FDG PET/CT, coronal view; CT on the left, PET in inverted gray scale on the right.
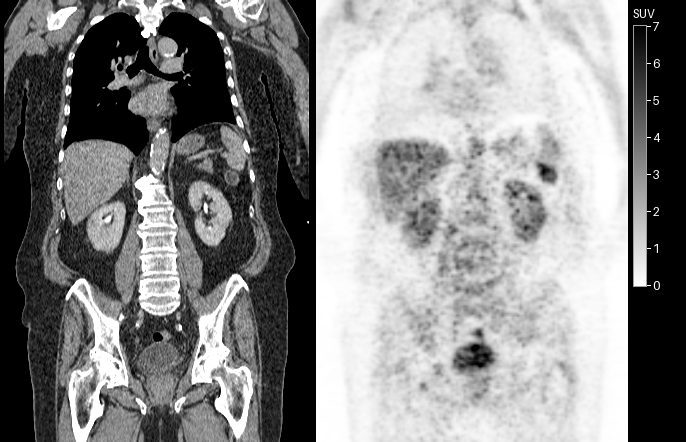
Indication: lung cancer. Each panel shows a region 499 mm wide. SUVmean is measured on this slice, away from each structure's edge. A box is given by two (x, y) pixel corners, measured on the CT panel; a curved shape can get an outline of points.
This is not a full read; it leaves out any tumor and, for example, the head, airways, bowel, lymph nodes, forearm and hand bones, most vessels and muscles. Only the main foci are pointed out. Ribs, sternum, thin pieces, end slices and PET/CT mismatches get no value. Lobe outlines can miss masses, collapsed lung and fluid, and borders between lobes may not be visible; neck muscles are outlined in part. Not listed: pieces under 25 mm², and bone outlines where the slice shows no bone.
The plane lies in the middle of the trunk.
Outlined structures:
Right adrenal gland: (126, 172)-(128, 184)
Urinary bladder: (138, 346)-(176, 370); peak above SUV 7, the top of the scale
Left kidney: (188, 180)-(231, 246); SUVmean 3.6
Right kidney: (87, 200)-(125, 252); SUVmean 3.6
Liver: (62, 140)-(132, 224); SUVmean 3.0 away from the foci
Left lower lobe: (171, 88)-(234, 141); SUVmean 0.5
Right lower lobe: (63, 92)-(147, 154); SUVmean 0.7
Right middle lobe: (72, 81)-(114, 96); SUVmean 0.6
Left upper lobe: (159, 13)-(225, 96); SUVmean 0.5
Right upper lobe: (71, 13)-(145, 83); SUVmean 0.5
Pancreas: (197, 159)-(212, 171); SUVmean 2.0
Spleen: (220, 127)-(246, 169); SUVmean 2.2
Stomach: (176, 133)-(203, 154); SUVmean 2.2
Left atrium: (134, 86)-(167, 113); SUVmean 1.7
Aorta: (149, 129)-(168, 175) and (157, 39)-(176, 55); SUVmean 2.3
Portal and splenic vein: (199, 150)-(213, 158) and (222, 154)-(226, 156)
Pulmonary artery: (162, 60)-(181, 74) and (117, 79)-(138, 85); SUVmean 1.7
Left gluteus medius: (233, 288)-(253, 360); SUVmean 1.1
Right gluteus medius: (59, 300)-(81, 374); SUVmean 1.2
Left gluteus minimus: (222, 311)-(239, 360); SUVmean 1.0
Right gluteus minimus: (74, 311)-(95, 368); SUVmean 1.0
Left iliopsoas: outline (176, 212) (180, 215) (196, 256) (199, 258) (199, 286) (196, 288) (196, 295) (201, 298) (211, 290) (220, 290) (222, 292) (222, 297) (208, 314) (200, 312) (193, 296) (188, 293) (183, 284) (183, 272) (179, 263) (180, 247) (177, 242) (179, 223) (176, 220); SUVmean 1.5
Right psoas: (116, 214)-(138, 297); SUVmean 2.3 away from the focus
Right iliopsoas: (96, 294)-(121, 317); SUVmean 1.4
Left ilium and acetabulum: outline (232, 273) (240, 275) (248, 289) (245, 287) (239, 288) (227, 305) (222, 317) (220, 340) (229, 351) (225, 357) (206, 361) (205, 370) (211, 378) (210, 381) (191, 383) (192, 367) (200, 340) (200, 317) (209, 315) (218, 306); SUVmean 1.5
Left inferior pubic (ischiopubic) ramus and ischium: (174, 397)-(184, 411)
Right ilium and acetabulum: outline (80, 277) (86, 281) (93, 301) (99, 310) (117, 322) (117, 342) (126, 369) (126, 381) (128, 382) (126, 385) (113, 385) (112, 378) (115, 375) (115, 369) (112, 365) (107, 360) (93, 359) (91, 357) (90, 350) (94, 347) (96, 328) (94, 327) (94, 320) (84, 303) (74, 293) (65, 299) (69, 288); SUVmean 1.7
Right inferior pubic (ischiopubic) ramus and ischium: (136, 399)-(145, 413)
Sacrum: (141, 302)-(178, 314); SUVmean 2.6
Left femur: (204, 354)-(251, 439); SUVmean 1.0
Right femur: (68, 358)-(114, 441); SUVmean 1.0
Left humerus: (238, 0)-(263, 18); SUVmean 0.9
Left scapula: outline (216, 0) (237, 0) (237, 8) (245, 20) (241, 21) (236, 18) (231, 6) (218, 5); SUVmean 1.4
Right scapula: (47, 6)-(75, 31); SUVmean 1.4
Vertebrae (parts of 8 levels): (122, 0)-(175, 18) and (141, 19)-(157, 35) and (135, 174)-(156, 186) and (138, 184)-(170, 207) and (138, 208)-(176, 227) and (136, 232)-(175, 252) and (141, 255)-(177, 274) and (140, 277)-(178, 297); SUVmean 2.6
Right ribs: (118, 0)-(125, 6) and (135, 15)-(139, 21) and (90, 17)-(103, 25) and (77, 36)-(82, 42) and (68, 52)-(73, 59) and (66, 67)-(71, 76) and (65, 86)-(70, 95) and (65, 105)-(68, 115) and (62, 125)-(65, 138) and (59, 150)-(62, 162) and (57, 178)-(61, 188) and (61, 210)-(64, 218)
Left ribs: (173, 0)-(184, 8) and (200, 17)-(210, 23) and (216, 32)-(223, 38) and (224, 47)-(229, 55) and (226, 62)-(231, 68) and (228, 79)-(232, 87) and (232, 96)-(236, 106) and (236, 116)-(242, 128) and (244, 140)-(248, 153) and (250, 170)-(253, 181) and (249, 206)-(253, 214)
On PET there is increased uptake at (204, 225)-(220, 235), (211, 195)-(222, 201) and (214, 215)-(228, 222), in or next to the left kidney (brightest of these: peak SUV 6.5 in this picture). On PET there is increased uptake at (92, 210)-(115, 242) and (105, 202)-(119, 213), in or next to the right kidney (highest among them: peak SUV 5.9 in this picture).
An area of increased uptake lies in the liver, covering (66, 144)-(107, 164); peak SUV 5.6 in this picture. A focus of increased uptake lies in the liver, at (101, 167)-(106, 177); peak SUV 5.2 in this picture. There is a focus of increased uptake in the liver (peak SUV 4.9 in this picture), at (118, 154)-(124, 164). There is a focus of increased uptake in the liver (peak SUV 4.7 in this picture), at (89, 144)-(93, 147). A focus of increased uptake lies at the edge of the right psoas, at (133, 227)-(139, 233); peak SUV 4.7 in this picture. There is a focus of increased uptake in the liver (peak SUV 4.2 in this picture), at (114, 165)-(120, 168). At the edge of a vertebra, degenerative change or muscle can take up FDG; infection, inflammation or a tumor can look the same.
There is increased uptake at (221, 163)-(239, 181) and (158, 330)-(165, 336) (highest among them: peak above SUV 7, the top of the scale).